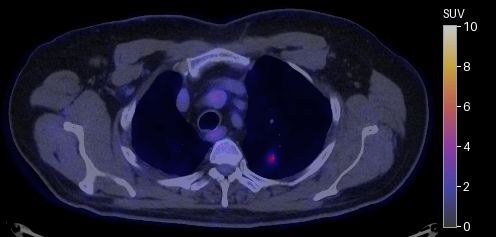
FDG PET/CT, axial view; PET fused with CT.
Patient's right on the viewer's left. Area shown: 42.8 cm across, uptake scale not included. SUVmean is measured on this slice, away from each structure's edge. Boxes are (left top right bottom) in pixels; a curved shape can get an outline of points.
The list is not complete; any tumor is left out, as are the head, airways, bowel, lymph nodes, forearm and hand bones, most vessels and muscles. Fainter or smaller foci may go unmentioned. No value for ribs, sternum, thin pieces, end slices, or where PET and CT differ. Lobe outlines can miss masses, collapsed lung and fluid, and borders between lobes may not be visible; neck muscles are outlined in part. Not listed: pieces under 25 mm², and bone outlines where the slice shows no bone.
The slice passes through the chest.
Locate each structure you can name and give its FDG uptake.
Anatomy and uptake:
- Left lower lobe: (253 168 287 178)
- Left upper lobe: (242 57 330 175); SUVmean 0.5
- Right upper lobe: (133 73 209 175); SUVmean 0.6
- Left deep back muscles: (230 184 260 205); SUVmean 0.8
- Right deep back muscles: (188 182 220 203); SUVmean 0.7
- Left scapula: outline 368,126 376,126 377,130 364,138 363,149 358,160 340,178 336,192 316,199 315,195 332,185 356,159 362,145 362,131
- Right scapula: outline 65,122 81,126 84,148 93,164 100,171 125,180 134,190 133,195 123,185 105,176 94,179 91,192 81,188 79,183 86,169 78,139 64,128; SUVmean 0.7
- Sternum: (187 48 247 75)
- Vertebrae (parts of two levels): (210 139 241 164) and (209 168 221 178) and (229 169 258 191) and (219 180 229 206) and (192 181 205 189); SUVmean 1.8
- Right ribs: (121 105 134 129) and (122 148 138 167) and (161 174 198 187)
- Left ribs: (290 64 312 83) and (331 99 339 122) and outline 330,145 330,152 322,164 291,185 268,184 261,187 247,177 241,167 243,161 248,170 260,177 291,182
There is a focus of increased uptake in the left lung field, in or next to the left upper lobe (peak SUV 5.6 in this picture), at (268 154 274 163).